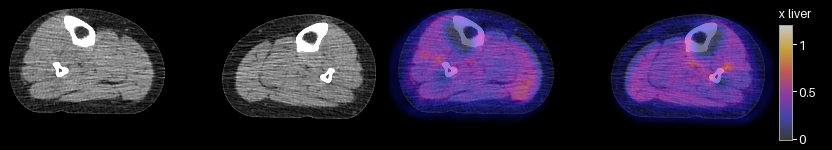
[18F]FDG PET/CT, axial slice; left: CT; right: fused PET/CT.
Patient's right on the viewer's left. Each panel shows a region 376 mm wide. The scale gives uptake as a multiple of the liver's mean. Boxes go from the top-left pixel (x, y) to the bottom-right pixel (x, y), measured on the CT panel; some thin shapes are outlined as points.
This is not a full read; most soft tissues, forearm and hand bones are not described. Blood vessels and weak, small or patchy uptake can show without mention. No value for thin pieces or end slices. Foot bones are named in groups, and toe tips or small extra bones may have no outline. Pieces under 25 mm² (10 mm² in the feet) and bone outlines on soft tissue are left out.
The slice passes through the lower legs.
Outlined structures:
- Left fibula: (320, 68) to (333, 82)
- Right fibula: (53, 62) to (67, 76)
- Left tibia: (296, 22) to (327, 52); mean uptake 0.2 times the liver's
- Right tibia: (64, 15) to (95, 47); mean uptake 0.2 times the liver's